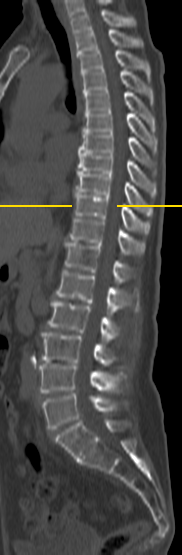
The yellow line on this side view shows where the following axial slice lies.
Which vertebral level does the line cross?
The slice is at T10.
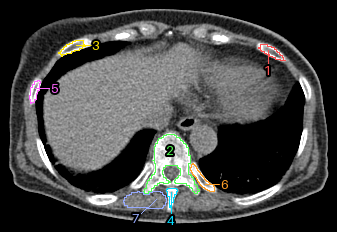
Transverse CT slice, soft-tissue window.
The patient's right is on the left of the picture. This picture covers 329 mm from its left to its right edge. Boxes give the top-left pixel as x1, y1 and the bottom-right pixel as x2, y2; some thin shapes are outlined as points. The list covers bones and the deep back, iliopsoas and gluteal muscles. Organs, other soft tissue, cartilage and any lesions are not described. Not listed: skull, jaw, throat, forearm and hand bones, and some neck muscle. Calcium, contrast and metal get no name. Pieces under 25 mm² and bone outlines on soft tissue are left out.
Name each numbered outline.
1: left 6th rib
2: T10 vertebra
3: right 6th rib
4: T9 vertebra
5: right 7th rib
6: left 10th rib
7: right deep back muscles
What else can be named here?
Left 7th rib: x1=300 y1=77 x2=310 y2=99
Left 8th rib: x1=298 y1=131 x2=307 y2=156
Left 9th rib: x1=234 y1=186 x2=279 y2=203
Right 8th rib: x1=38 y1=140 x2=56 y2=176
Right 9th rib: x1=89 y1=195 x2=116 y2=203
Right 10th rib: x1=132 y1=163 x2=152 y2=188
Left deep back muscles: x1=175 y1=189 x2=222 y2=210